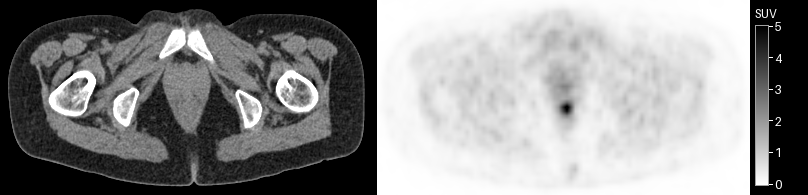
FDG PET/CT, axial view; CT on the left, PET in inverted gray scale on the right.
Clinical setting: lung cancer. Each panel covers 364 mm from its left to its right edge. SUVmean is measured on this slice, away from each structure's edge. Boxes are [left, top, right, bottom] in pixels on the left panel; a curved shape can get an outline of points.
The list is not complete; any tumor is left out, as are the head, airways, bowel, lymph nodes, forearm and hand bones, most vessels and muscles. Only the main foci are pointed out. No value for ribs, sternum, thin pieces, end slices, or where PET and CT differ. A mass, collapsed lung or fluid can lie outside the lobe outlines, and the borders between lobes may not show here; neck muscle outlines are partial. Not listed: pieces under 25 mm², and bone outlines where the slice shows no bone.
Pelvic level.
Left gluteus maximus [220, 112, 328, 160]: SUVmean about 0.6. Right gluteus maximus, [51, 115, 165, 160], SUVmean about 0.6. Left iliopsoas at [274, 60, 288, 73]. Right iliopsoas at [81, 54, 97, 70]. The left ischium is at [235, 91, 261, 127], SUVmean about 1.0. Left pubic bone, outline 195,27 200,30 220,72 187,44 187,34, SUVmean about 1.4. Right ischium, [113, 88, 137, 125], SUVmean about 0.8. Right pubic bone [160, 28, 185, 59]: SUVmean about 1.4. Left femur [275, 70, 317, 111]: SUVmean about 0.7. Right femur, [49, 70, 95, 115], SUVmean about 0.6.
There is also increased uptake at [186, 105, 192, 112] (peak over SUV 5, where the scale ends), outside the named organs.